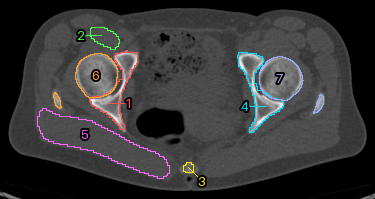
Axial CT, bone window.
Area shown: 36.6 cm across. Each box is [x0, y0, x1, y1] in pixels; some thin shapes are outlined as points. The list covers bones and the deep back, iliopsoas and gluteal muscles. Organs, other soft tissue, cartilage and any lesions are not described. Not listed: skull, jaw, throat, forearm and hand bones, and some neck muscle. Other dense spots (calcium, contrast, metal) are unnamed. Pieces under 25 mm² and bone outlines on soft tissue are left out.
Pelvic level.
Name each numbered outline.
1: right pelvic bone around the acetabulum
2: right iliopsoas muscle
3: coccyx or lowest sacrum
4: left acetabulum, superior pubic ramus and ischium
5: right gluteus maximus
6: right femur
7: left femur
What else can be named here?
Left gluteus maximus: [207, 111, 336, 175]
Right gluteus medius: [37, 68, 56, 104]
Right gluteus minimus: [57, 84, 62, 92]
Left iliopsoas muscle: [256, 28, 290, 55]